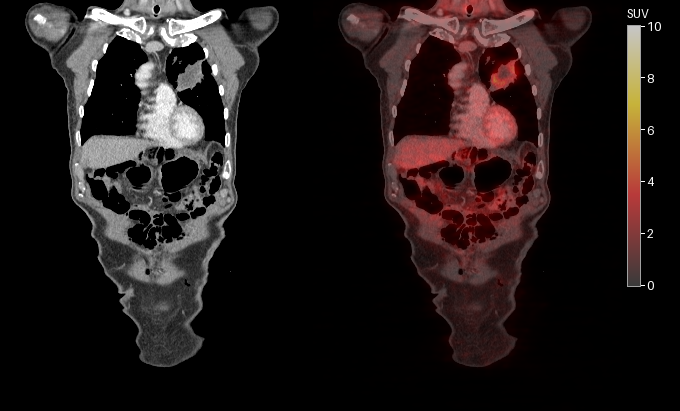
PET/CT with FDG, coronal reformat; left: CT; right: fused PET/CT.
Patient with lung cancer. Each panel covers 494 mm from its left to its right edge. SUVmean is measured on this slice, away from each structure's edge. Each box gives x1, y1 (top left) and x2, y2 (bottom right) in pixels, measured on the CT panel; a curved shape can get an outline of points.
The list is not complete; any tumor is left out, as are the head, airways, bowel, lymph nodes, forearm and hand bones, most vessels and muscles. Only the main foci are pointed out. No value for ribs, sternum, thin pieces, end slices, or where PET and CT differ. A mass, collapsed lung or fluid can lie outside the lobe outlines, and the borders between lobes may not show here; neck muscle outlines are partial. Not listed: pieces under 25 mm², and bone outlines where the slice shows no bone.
The plane lies in the front part of the trunk.
Liver, x1=80 y1=137 x2=155 y2=168, SUVmean 2.6. Left lower lobe: x1=206 y1=124 x2=216 y2=130. The right middle lobe is at x1=80 y1=96 x2=137 y2=141, SUVmean 0.4, well below the liver. The left upper lobe is at x1=178 y1=74 x2=224 y2=141 and x1=166 y1=43 x2=203 y2=86 and x1=205 y1=62 x2=210 y2=72, SUVmean 0.6, well below the liver. Right upper lobe x1=91 y1=36 x2=146 y2=100: SUVmean 0.5, well below the liver. The stomach is at x1=157 y1=154 x2=200 y2=190 and x1=126 y1=159 x2=153 y2=184, SUVmean 0.3, well below the liver. The right thyroid lobe is at x1=140 y1=0 x2=146 y2=3. The myocardium is at outline 183,104 190,105 200,112 204,124 204,131 200,140 188,145 175,139 168,126 170,112 176,106, SUVmean 2.6, similar to the liver. The left ventricle is at x1=176 y1=110 x2=200 y2=140, SUVmean 2.6, similar to the liver. Right ventricle x1=140 y1=94 x2=184 y2=147: SUVmean 1.9, below the liver. Aorta: x1=135 y1=61 x2=153 y2=87. Pulmonary artery x1=155 y1=82 x2=173 y2=96: SUVmean 2.0, below the liver. The left clavicle is at x1=168 y1=10 x2=220 y2=35, SUVmean 1.1. Right clavicle x1=92 y1=9 x2=145 y2=33: SUVmean 1.2. The right humerus is at x1=35 y1=14 x2=43 y2=23. Sternum: x1=160 y1=27 x2=171 y2=44 and x1=148 y1=27 x2=152 y2=33. Right ribs: x1=116 y1=28 x2=130 y2=38 and x1=103 y1=43 x2=106 y2=51 and x1=93 y1=60 x2=96 y2=70 and x1=87 y1=82 x2=92 y2=95 and x1=79 y1=105 x2=82 y2=116 and x1=76 y1=131 x2=79 y2=145. Left ribs: x1=182 y1=34 x2=196 y2=46 and x1=203 y1=48 x2=207 y2=56 and x1=211 y1=64 x2=216 y2=73 and x1=219 y1=86 x2=222 y2=94 and x1=224 y1=108 x2=226 y2=118 and x1=225 y1=133 x2=228 y2=145 and x1=223 y1=161 x2=229 y2=177.
There is a focus of increased uptake in the chest, left of the midline, next to the left upper lobe (peak SUV 4.9 in this picture), at x1=179 y1=72 x2=192 y2=86. Focal uptake in the chest, left of the midline, at x1=195 y1=62 x2=204 y2=74: peak SUV 4.2 in this picture.